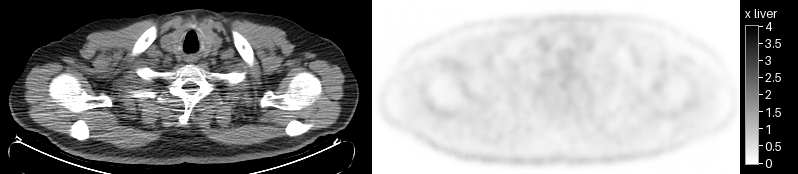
FDG PET/CT, axial view; left: CT; right: PET, darker meaning more uptake.
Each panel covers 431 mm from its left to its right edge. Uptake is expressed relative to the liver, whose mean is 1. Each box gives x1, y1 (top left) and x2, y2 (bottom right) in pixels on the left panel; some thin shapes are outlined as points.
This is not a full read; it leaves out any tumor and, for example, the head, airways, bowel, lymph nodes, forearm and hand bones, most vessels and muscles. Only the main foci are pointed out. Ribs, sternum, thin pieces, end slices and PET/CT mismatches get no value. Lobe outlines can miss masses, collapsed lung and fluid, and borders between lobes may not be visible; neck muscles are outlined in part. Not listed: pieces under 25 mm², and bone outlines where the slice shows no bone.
Lower neck and top of the chest.
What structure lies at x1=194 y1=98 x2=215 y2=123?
Left deep back muscles, mean uptake 0.6 times the liver's.
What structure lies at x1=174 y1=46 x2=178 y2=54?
Right thyroid lobe.
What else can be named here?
Left rib: x1=218 y1=67 x2=249 y2=83
Right deep back muscles: x1=160 y1=97 x2=182 y2=119; mean uptake 0.5 times the liver's
Left clavicle: x1=235 y1=34 x2=254 y2=65
Left humerus: x1=287 y1=72 x2=321 y2=110; mean uptake 0.2 times the liver's
Right ribs: x1=136 y1=67 x2=176 y2=79 and x1=132 y1=91 x2=155 y2=97
Right humerus: x1=48 y1=73 x2=84 y2=110; mean uptake 0.2 times the liver's
Vertebrae (parts of three levels): x1=181 y1=65 x2=195 y2=71 and outline 196,70 214,88 193,105 186,122 181,123 179,118 185,112 185,103 181,97 170,91 169,86 182,72 and x1=158 y1=96 x2=164 y2=101
Right clavicle: x1=132 y1=28 x2=154 y2=56
Left thyroid lobe: x1=204 y1=37 x2=210 y2=56
Right scapula: x1=72 y1=93 x2=111 y2=111 and x1=68 y1=120 x2=88 y2=138; mean uptake 0.4 times the liver's
Left scapula: x1=261 y1=91 x2=295 y2=110 and x1=286 y1=120 x2=310 y2=134; mean uptake 0.4 times the liver's